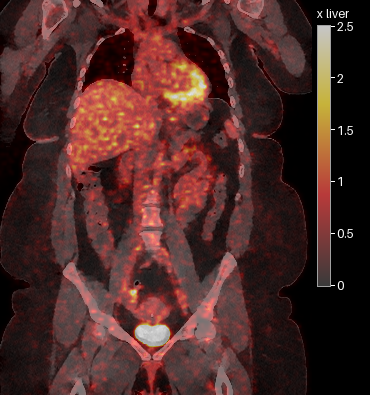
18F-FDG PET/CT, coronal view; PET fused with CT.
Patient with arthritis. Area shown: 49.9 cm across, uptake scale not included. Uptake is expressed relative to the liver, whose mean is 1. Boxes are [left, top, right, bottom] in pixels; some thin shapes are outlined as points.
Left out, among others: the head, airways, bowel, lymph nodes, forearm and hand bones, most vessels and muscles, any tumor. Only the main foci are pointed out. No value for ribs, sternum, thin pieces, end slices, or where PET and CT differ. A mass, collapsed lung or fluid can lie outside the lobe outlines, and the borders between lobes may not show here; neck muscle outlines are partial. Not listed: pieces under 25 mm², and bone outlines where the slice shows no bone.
The plane lies in the middle of the trunk.
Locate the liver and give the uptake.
At [71, 77, 160, 176] and [173, 105, 187, 115]; here 1.0 times the whole liver's mean.
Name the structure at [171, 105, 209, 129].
Stomach, mean uptake 0.4 times the liver's.
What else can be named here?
Right ribs: [115, 27, 123, 34] and [96, 39, 103, 44] and [86, 54, 91, 63] and [80, 69, 84, 75] and [77, 80, 81, 89] and [74, 97, 79, 106] and [70, 117, 74, 126] and [66, 144, 70, 153] and [65, 165, 69, 175] and [71, 191, 74, 198]
Right upper lobe: [91, 29, 132, 60]; mean uptake 0.2 times the liver's
Right ilium, acetabulum and pubic bone: outline 68,262 72,262 74,265 76,275 89,292 99,313 113,317 116,324 148,352 150,358 146,360 141,358 138,351 130,343 112,334 106,325 93,319 79,289 70,279 63,275 63,269; mean uptake 0.5 times the liver's
Left gluteus minimus: [216, 284, 229, 334]; mean uptake 0.3 times the liver's
Left femur: [215, 365, 232, 394] and [196, 321, 215, 341]; mean uptake 0.2 times the liver's
Left humerus: [236, 0, 263, 16]; mean uptake 0.4 times the liver's
Urinary bladder: [136, 324, 165, 341]; peak over 2.5 x liver, where the scale ends
Inferior vena cava: [133, 136, 148, 205] and [144, 96, 156, 108]; mean uptake 0.7 times the liver's
Vertebrae (parts of three levels): [146, 195, 155, 201] and [142, 207, 160, 224] and [140, 231, 160, 248]; mean uptake 0.8 times the liver's
Right gluteus medius: [53, 282, 72, 331]; mean uptake 0.2 times the liver's
Left iliac vein: [155, 249, 168, 264]; mean uptake 0.6 times the liver's
Left upper lobe: [178, 29, 228, 98]; mean uptake 0.2 times the liver's
Left clavicle: [202, 0, 209, 3]
Right lower lobe: [82, 80, 92, 88]
Left lower lobe: [224, 99, 229, 103]
Left thyroid lobe: [155, 0, 167, 15]; mean uptake 0.6 times the liver's
Right thyroid lobe: [140, 0, 148, 9]
Pancreas: [171, 130, 199, 153]; mean uptake 0.4 times the liver's
Right atrium: [131, 65, 160, 96]; mean uptake 0.8 times the liver's
Left ribs: [183, 27, 194, 33] and [207, 37, 213, 44] and [218, 50, 223, 58] and [223, 64, 229, 71] and [228, 77, 231, 86] and [230, 96, 234, 106] and [232, 115, 237, 126] and [238, 139, 242, 150] and [239, 165, 243, 176] and [235, 192, 239, 199]
Left ventricle: [164, 69, 203, 98]; mean uptake 1.4 times the liver's
Left gluteus medius: [226, 270, 243, 330]; mean uptake 0.2 times the liver's
Pulmonary artery: [157, 41, 174, 58]; mean uptake 0.8 times the liver's
Right iliac vein: [132, 234, 140, 266] and [116, 286, 126, 303]; mean uptake 0.5 times the liver's
Left hip bone: outline 226,252 229,252 234,257 235,266 221,284 216,301 212,306 212,316 209,319 199,320 193,327 192,335 187,338 175,339 158,360 152,358 154,351 163,346 175,332 181,329 182,325 202,303 217,278 222,264 222,257; mean uptake 0.5 times the liver's
Right femur: [70, 377, 85, 394] and [93, 324, 104, 338]; mean uptake 0.2 times the liver's
Right humerus: [41, 0, 66, 39]; mean uptake 0.4 times the liver's
Aorta: [140, 34, 163, 69] and [152, 152, 164, 186]; mean uptake 0.8 times the liver's
Right middle lobe: [85, 60, 132, 84]; mean uptake 0.2 times the liver's
Spleen: [224, 119, 235, 136]; mean uptake 0.8 times the liver's
Left external iliac vein: [176, 287, 185, 311]
Right scapula: [73, 0, 78, 5]
Left iliopsoas: outline 166,209 171,211 187,242 196,278 201,281 213,267 217,267 215,280 196,308 193,309 186,303 169,261 166,224 163,215 and [211, 337, 222, 360]; mean uptake 0.2 times the liver's
Right clavicle: [91, 0, 102, 5]
Myocardium: outline 179,64 196,65 207,76 208,91 201,100 181,103 180,101 171,101 165,98 163,87 173,96 181,99 190,99 198,95 204,86 202,76 198,71 192,68 174,68; mean uptake 1.5 times the liver's
Right iliopsoas: outline 130,225 134,227 134,236 132,241 133,259 128,272 128,281 114,297 111,311 104,313 84,285 82,276 101,282 104,286 108,285 112,256 115,254 118,242 and [82, 339, 93, 359]; mean uptake 0.2 times the liver's
Right gluteus minimus: [70, 284, 84, 319]; mean uptake 0.2 times the liver's
There is increased uptake outside the named organs at [131, 290, 135, 294] (peak over 2.5 x liver, where the scale ends).